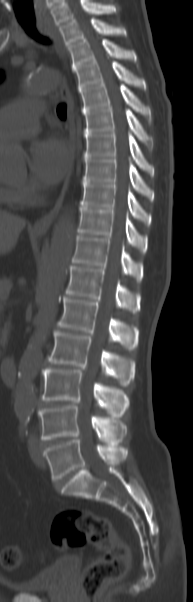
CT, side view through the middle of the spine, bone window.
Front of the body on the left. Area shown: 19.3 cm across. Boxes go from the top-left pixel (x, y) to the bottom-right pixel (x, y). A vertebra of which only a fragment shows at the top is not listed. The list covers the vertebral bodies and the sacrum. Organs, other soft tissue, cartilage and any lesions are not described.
The vertebral bodies shown are:
T1: (52, 5) to (70, 21)
T2: (60, 23) to (81, 42)
T3: (70, 42) to (92, 64)
T4: (76, 64) to (101, 86)
T5: (81, 86) to (108, 109)
T6: (86, 109) to (113, 131)
T7: (86, 134) to (115, 156)
T8: (85, 160) to (115, 181)
T9: (83, 185) to (115, 206)
T10: (80, 210) to (113, 234)
T11: (74, 238) to (109, 265)
T12: (68, 268) to (103, 298)
L1: (60, 300) to (97, 330)
L2: (50, 333) to (91, 366)
L3: (44, 370) to (81, 399)
L4: (40, 406) to (78, 439)
L5: (46, 440) to (83, 478)
Sacrum and coccyx: (61, 465) to (158, 593)